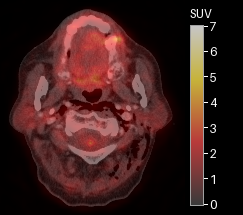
18F-FDG PET/CT, transverse slice; fused image.
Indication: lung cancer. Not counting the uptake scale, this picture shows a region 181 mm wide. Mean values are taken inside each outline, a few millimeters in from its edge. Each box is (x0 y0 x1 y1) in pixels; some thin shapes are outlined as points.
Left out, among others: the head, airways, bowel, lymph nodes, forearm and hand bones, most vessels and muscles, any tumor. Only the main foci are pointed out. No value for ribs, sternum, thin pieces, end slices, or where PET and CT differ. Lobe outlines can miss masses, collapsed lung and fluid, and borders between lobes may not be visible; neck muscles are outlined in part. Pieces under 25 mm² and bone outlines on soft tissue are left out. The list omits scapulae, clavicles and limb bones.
Level of the upper cervical spine.
| Structure | Location | Uptake |
|---|---|---|
| cervical vertebrae (parts of two levels) | (67 110 117 135) and (111 128 117 135) and (70 145 114 163) | mean SUV 1.3 |
There is a focus of increased uptake at the level of the upper neck, over 4 cm in front of the spine (SUV up to 3.8 here), at (109 36 121 43). Focal uptake at the level of the upper neck, near the midline, in front of the spine, at (87 74 99 83): SUV up to 3.3 here. Focal uptake at the level of the upper neck, right of the midline, in front of the spine, at (76 78 85 83): SUV up to 3.2 here. There is a focus of increased uptake at the level of the upper neck, over 4 cm in front of the spine, near the midline (SUV up to 2.9 here), at (93 35 106 43).